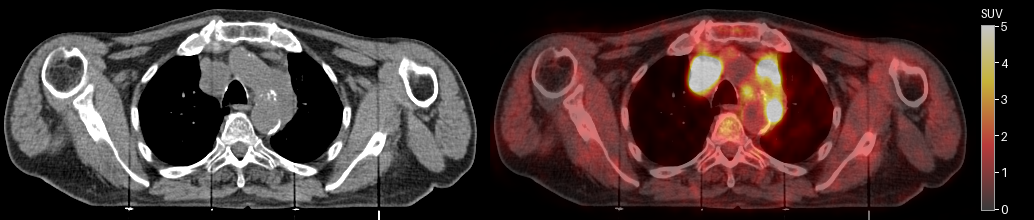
[18F]FDG PET/CT, axial view; left: CT; right: fused PET/CT.
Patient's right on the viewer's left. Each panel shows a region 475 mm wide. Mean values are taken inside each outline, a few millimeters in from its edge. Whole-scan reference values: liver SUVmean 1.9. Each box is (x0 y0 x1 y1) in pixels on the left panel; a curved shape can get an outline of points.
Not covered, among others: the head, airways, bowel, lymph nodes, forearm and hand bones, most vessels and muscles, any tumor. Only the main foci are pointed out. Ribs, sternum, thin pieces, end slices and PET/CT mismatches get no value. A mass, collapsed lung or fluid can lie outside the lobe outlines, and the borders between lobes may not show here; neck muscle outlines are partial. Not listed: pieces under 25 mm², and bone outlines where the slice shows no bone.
Chest.
Outlined structures:
- Lower lobe of the left lung: (271 128 325 162); mean SUV 0.8, below the liver
- Upper lobe of the left lung: (286 54 342 145); mean SUV 0.8, below the liver
- Upper lobe of the right lung: (140 55 228 165); mean SUV 0.4, well below the liver
- Aorta: (232 54 294 133); mean SUV 1.4 outside the foci, below the liver
- Left paraspinal muscles: (246 166 279 187); mean SUV 0.9
- Right paraspinal muscles: (201 168 234 187); mean SUV 0.9
- Right clavicle: (214 43 220 49)
- Left humerus: (399 58 437 107); mean SUV 0.6
- Right humerus: (42 47 87 98); mean SUV 0.5
- Left scapula: outline 380,128 384,130 385,138 379,153 358,161 337,187 329,189 327,186 339,179; mean SUV 1.4
- Right scapula: outline 89,84 92,86 91,101 120,159 129,170 144,179 146,185 131,177 106,142 96,142 89,133 73,102; mean SUV 1.2
- Sternum: (214 21 270 43)
- Vertebrae (parts of two levels): (221 114 257 143) and (208 146 273 171) and (237 171 243 185); mean SUV 2.3
- Right ribs: (177 37 199 54) and (141 66 156 82) and (132 108 137 130) and outline 218,138 222,143 222,149 218,156 208,163 182,176 171,177 161,173 163,169 191,166 202,160 215,148 and (140 143 151 160)
- Left ribs: (296 43 300 51) and (323 64 336 82) and (343 108 350 127) and outline 258,140 268,150 292,163 314,169 314,173 295,173 275,163 258,149 256,146 and (328 143 340 160)
Focal uptake in the chest, right of the midline, next to the upper lobe of the right lung and the aorta, at (197 49 231 95): peak above the display maximum of SUV 5. A focus of increased uptake lies in the aorta, at (276 97 292 121); peak above the display maximum of SUV 5. Focal uptake at the edge of the aorta, at (267 53 292 85): peak above the display maximum of SUV 5.